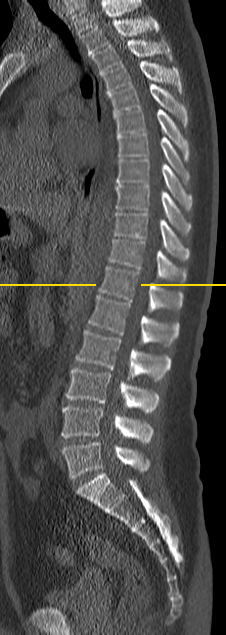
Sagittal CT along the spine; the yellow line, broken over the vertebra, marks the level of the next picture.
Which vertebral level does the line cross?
Level: T12.
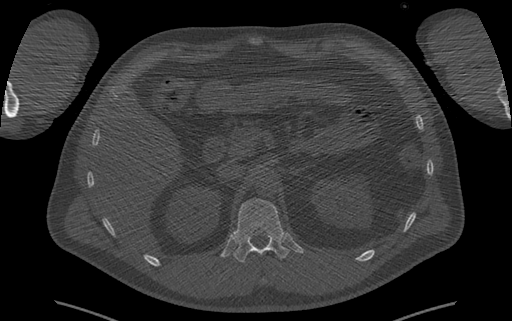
CT, axial slice, bone window.
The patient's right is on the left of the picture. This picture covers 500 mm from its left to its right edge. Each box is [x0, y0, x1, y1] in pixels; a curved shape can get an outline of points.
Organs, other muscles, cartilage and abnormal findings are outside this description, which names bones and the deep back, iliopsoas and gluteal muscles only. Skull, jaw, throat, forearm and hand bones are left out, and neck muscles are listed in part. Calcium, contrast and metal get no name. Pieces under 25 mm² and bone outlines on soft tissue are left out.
Anatomy:
- T12 vertebra: [234, 199, 288, 261]
- Left 8th rib: [415, 115, 422, 129]
- Left 9th rib: [428, 159, 433, 175]
- Left 10th rib: [403, 213, 414, 231]
- Left 11th rib: [355, 250, 374, 260]
- Left 12th rib: [284, 234, 303, 252]
- Right 8th rib: [92, 130, 99, 144]
- Right 9th rib: [87, 171, 93, 186]
- Right 10th rib: [103, 218, 114, 237]
- Right 11th rib: [144, 255, 160, 266]
- Right 12th rib: [221, 235, 235, 256]
- Right humerus: [4, 81, 19, 118]
- Left deep back muscles: [268, 256, 353, 291]
- Right deep back muscles: [167, 259, 257, 292]